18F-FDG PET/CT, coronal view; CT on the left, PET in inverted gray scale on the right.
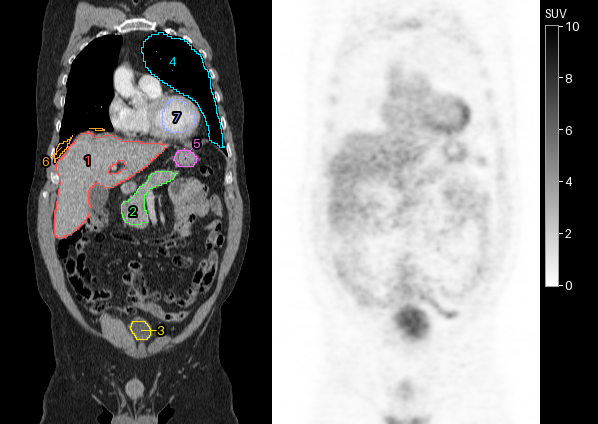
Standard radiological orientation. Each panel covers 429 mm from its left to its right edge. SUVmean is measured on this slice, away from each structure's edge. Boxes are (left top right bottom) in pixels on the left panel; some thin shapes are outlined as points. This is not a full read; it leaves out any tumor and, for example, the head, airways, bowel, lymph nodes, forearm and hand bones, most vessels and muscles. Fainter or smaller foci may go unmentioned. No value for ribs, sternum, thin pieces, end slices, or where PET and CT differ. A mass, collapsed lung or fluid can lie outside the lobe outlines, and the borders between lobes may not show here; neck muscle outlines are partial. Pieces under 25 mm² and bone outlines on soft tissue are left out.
The plane lies in the front part of the trunk.
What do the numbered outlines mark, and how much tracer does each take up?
1: liver, SUVmean 2.9
2: pancreas, SUVmean 2.1, below the liver
3: urinary bladder, peak SUV 6.8 in this picture
4: left upper lobe, SUVmean 0.5, well below the liver
5: stomach, SUVmean 2.6, similar to the liver
6: right lower lobe
7: left ventricle, SUVmean 3.0, similar to the liver
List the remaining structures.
Gallbladder: (89 184 108 209); SUVmean 1.7, below the liver
Left lower lobe: (221 148 225 153)
Right middle lobe: (60 88 112 142); SUVmean 0.5, well below the liver
Right upper lobe: (67 36 120 91); SUVmean 0.4, well below the liver
Myocardium: (145 94 200 140); SUVmean 2.6, similar to the liver
Right atrium: (107 94 135 136); SUVmean 2.3, below the liver
Right ventricle: (132 107 149 134); SUVmean 2.5, similar to the liver
Aorta: (114 66 142 106); SUVmean 2.3, below the liver
Left iliac artery: (128 287 136 295)
Portal and splenic vein: (111 165 116 170) and (148 189 151 192)
Main pulmonary artery: (138 75 161 100); SUVmean 2.0, below the liver
Sternum: (118 19 154 31)
Right ribs: (96 32 104 37) and (81 43 86 48) and (68 56 74 63) and (62 75 67 83) and (60 98 64 106) and (56 122 60 130) and (51 148 53 158) and (51 173 57 181)
Left ribs: (165 28 175 35) and (183 36 191 42) and (199 51 205 57) and (209 69 213 78) and (214 92 218 100) and (221 116 224 128) and (226 144 230 157) and (225 173 231 183)
Increased uptake in or close to the urinary bladder lies at (126 306 153 337); peak SUV 6.8 in this picture.